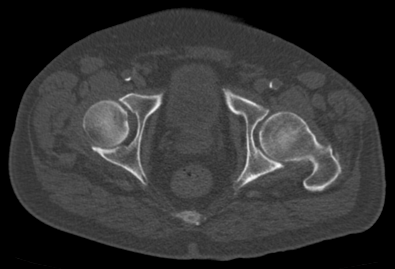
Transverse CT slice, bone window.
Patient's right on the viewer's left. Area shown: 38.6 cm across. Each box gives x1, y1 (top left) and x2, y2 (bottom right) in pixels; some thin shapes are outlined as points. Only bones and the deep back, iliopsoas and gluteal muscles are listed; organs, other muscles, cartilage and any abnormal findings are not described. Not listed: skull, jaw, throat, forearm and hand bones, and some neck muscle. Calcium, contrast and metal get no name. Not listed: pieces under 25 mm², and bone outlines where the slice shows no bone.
Pelvis.
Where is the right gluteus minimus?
Outline 61,119 64,119 70,135 84,146 86,153 65,144 59,133.
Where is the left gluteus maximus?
At x1=211 y1=185 x2=354 y2=239.
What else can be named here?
Left femur: x1=259 y1=110 x2=341 y2=190
Right gluteus medius: x1=33 y1=99 x2=66 y2=161
Left pelvic bone around the acetabulum: outline 222,88 267,109 266,116 255,125 252,136 259,148 261,145 283,165 237,190 233,183 241,175 247,156 245,125 225,104
Left iliopsoas muscle: x1=279 y1=88 x2=317 y2=124
Right iliopsoas muscle: x1=88 y1=69 x2=121 y2=93
Right gluteus maximus: x1=41 y1=166 x2=166 y2=236
Coccyx or lowest sacrum: x1=175 y1=211 x2=204 y2=224
Right pelvic bone around the acetabulum: outline 130,92 148,96 163,92 161,104 147,117 141,136 140,162 146,176 144,184 94,150 96,143 118,142 127,126 130,131 133,127 131,112 127,108 127,116 118,104 119,99
Right femur: x1=82 y1=99 x2=129 y2=146